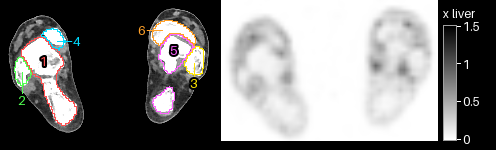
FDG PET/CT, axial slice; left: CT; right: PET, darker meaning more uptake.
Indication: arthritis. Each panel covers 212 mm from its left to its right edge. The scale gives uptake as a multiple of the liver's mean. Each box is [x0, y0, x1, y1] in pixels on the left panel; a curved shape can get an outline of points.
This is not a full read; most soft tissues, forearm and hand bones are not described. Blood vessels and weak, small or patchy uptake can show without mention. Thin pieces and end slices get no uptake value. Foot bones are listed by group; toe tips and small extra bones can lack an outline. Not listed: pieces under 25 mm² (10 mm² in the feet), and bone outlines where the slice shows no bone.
Ankle or foot level.
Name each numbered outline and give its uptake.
1: right tarsal bones, about 0.1 x liver
2: right fibula, about 0.2 x liver
3: left fibula, about 0.1 x liver
4: right tibia, about 0.2 x liver
5: left tarsal bones, about 0.1 x liver
6: left tibia, about 0.1 x liver